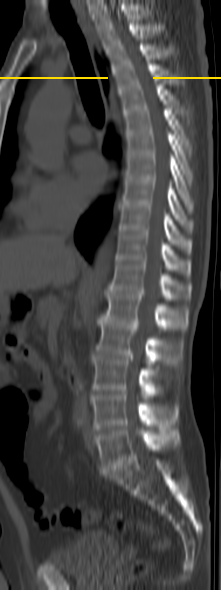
The yellow line on this side view shows where the following axial slice lies.
The line crosses the T4 vertebral body.
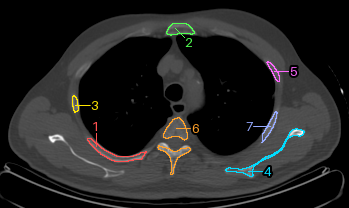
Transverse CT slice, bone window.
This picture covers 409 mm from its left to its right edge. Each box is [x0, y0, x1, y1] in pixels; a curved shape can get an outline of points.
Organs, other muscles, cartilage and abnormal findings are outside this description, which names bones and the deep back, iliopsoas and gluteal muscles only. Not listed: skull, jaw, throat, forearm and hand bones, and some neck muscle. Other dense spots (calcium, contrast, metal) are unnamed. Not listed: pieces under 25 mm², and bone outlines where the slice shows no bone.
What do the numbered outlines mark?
1: right 5th rib
2: sternum
3: right 4th rib
4: left scapula
5: left 3rd rib
6: T4 vertebra
7: left 4th rib
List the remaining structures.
Part of T5: [159, 143, 168, 147]
Left 2nd rib: [227, 33, 234, 37]
Right 2nd rib: [127, 33, 134, 37]
Right 3rd rib: [76, 63, 88, 77]
Right scapula: outline 53,134 62,135 77,155 105,168 122,170 123,172 105,176 101,167 73,154 64,142 60,140 51,142 49,136
Left deep back muscles: [178, 155, 204, 175]
Right deep back muscles: [143, 153, 168, 174]